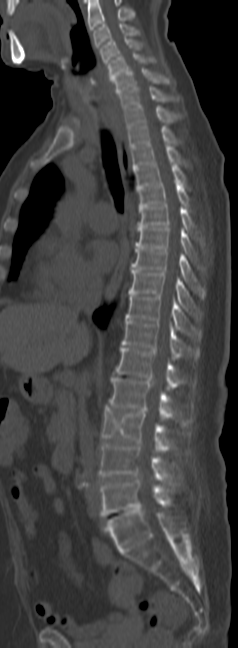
CT, side view through the middle of the spine, bone window.
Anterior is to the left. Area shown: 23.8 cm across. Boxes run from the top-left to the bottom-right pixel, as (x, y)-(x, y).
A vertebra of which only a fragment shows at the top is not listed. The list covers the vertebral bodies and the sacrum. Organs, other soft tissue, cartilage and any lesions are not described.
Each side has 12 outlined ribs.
Levels are numbered from the top of the neck down, with 7 cervical, then 12 thoracic (whether or not they carry ribs), then lumbar. Counted this way, this spine has four lumbar vertebrae, the last being L4. Such a spine can be numbered in other ways too.
C2 at (88, 0)-(103, 29) (cut by the top edge). C3: (94, 26)-(110, 41). The C4 vertebra is at (100, 43)-(117, 59). C5: (107, 58)-(126, 74). C6 at (114, 72)-(134, 90). C7: (120, 90)-(138, 106). T1 at (124, 108)-(144, 125). T2: (127, 127)-(149, 143). T3: (132, 147)-(153, 164). T4 at (135, 166)-(159, 185). T5 at (139, 186)-(164, 205). T6 at (140, 207)-(167, 226). The T7 vertebra is at (139, 228)-(169, 248). T8: (136, 249)-(167, 269). T9 at (132, 273)-(164, 293). The T10 vertebra is at (129, 297)-(159, 320). T11 at (124, 324)-(156, 347). The T12 vertebra is at (118, 348)-(153, 376). The L1 vertebra is at (111, 378)-(149, 407). The L2 vertebra is at (101, 412)-(142, 438). L3 at (100, 447)-(138, 474). The L4 vertebra is at (101, 483)-(138, 512). Sacrum and coccyx at (103, 507)-(208, 635).